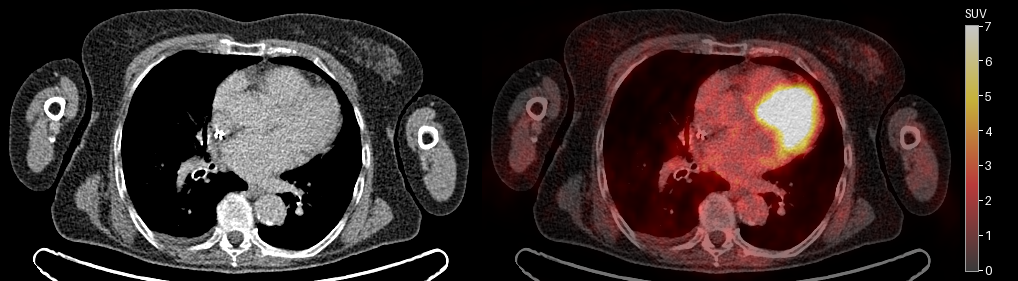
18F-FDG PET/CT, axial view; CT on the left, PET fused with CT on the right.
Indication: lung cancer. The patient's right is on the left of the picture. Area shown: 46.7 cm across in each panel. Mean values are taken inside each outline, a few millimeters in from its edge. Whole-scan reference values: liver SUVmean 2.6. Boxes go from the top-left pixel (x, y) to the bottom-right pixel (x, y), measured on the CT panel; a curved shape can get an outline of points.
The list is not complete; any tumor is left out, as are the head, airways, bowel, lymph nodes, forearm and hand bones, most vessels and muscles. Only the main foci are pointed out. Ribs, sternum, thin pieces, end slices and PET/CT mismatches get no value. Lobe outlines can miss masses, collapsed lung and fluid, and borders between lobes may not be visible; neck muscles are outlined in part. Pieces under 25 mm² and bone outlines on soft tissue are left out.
Thoracic level.
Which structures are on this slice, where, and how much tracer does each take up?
On this slice:
Left lower lobe: (259, 161) to (360, 250); SUVmean 0.8, well below the liver
Right lower lobe: (122, 120) to (246, 240); SUVmean 0.8, well below the liver
Right middle lobe: (125, 51) to (260, 153); SUVmean 0.5, well below the liver
Left upper lobe: outline (290, 57) (310, 61) (338, 84) (357, 121) (360, 160) (338, 163) (321, 173) (295, 170) (318, 155) (326, 154) (335, 145) (344, 114) (335, 89) (324, 77) (306, 68) (273, 60); SUVmean 0.6, well below the liver
Myocardium: outline (310, 88) (326, 88) (337, 97) (340, 125) (334, 139) (323, 151) (298, 160) (296, 152) (317, 141) (327, 130) (330, 119) (327, 101) (323, 97) (311, 97) (286, 119) (281, 119) (275, 108); above SUV 7, the top of the scale
Left atrium: (224, 131) to (294, 179); SUVmean 2.1, below the liver
Right atrium: (213, 75) to (241, 127); SUVmean 2.0, below the liver
Left ventricle: (271, 97) to (329, 153); above SUV 7, the top of the scale
Right ventricle: (253, 68) to (310, 107); SUVmean 2.5, similar to the liver
Aorta: (230, 94) to (267, 128) and (255, 194) to (286, 225); SUVmean 1.9, below the liver
Left deep back muscles: (239, 252) to (269, 265)
Right deep back muscles: (199, 249) to (229, 264); SUVmean 0.8
Left humerus: (418, 126) to (438, 149); SUVmean 0.8
Right humerus: (44, 97) to (64, 120); SUVmean 0.6
Sternum: (225, 41) to (264, 54)
Vertebrae (parts of two levels): (241, 200) to (250, 225) and (219, 209) to (226, 231) and (241, 229) to (250, 247) and (221, 235) to (230, 245) and (221, 245) to (246, 259)
Right ribs: (131, 60) to (160, 90) and (114, 129) to (121, 154) and (116, 168) to (124, 197) and (131, 211) to (158, 247) and (196, 228) to (220, 248)
Left ribs: (315, 58) to (334, 77) and (355, 108) to (363, 128) and (362, 146) to (369, 167) and (353, 178) to (363, 204) and outline (341, 221) (343, 225) (340, 231) (310, 256) (267, 254) (251, 238) (252, 231) (256, 229) (258, 237) (270, 248) (300, 252) (317, 245)